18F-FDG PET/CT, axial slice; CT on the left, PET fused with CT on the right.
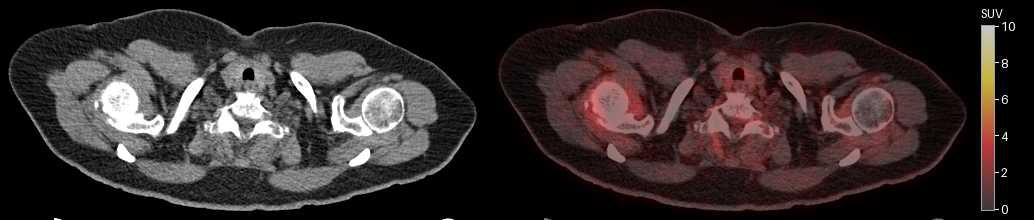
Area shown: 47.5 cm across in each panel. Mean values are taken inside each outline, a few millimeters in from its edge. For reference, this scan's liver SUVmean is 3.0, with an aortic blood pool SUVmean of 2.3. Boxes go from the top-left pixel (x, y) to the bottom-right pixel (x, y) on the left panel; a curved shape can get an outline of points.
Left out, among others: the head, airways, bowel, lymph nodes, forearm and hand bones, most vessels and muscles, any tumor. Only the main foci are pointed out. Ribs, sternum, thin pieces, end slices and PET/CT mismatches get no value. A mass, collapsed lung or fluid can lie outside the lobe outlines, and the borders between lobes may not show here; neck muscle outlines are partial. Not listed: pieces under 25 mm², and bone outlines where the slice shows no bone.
The slice passes through the lower neck.
The left thyroid lobe is at (250, 63) to (271, 89), SUVmean 1.8, below the liver. The right thyroid lobe is at (223, 62) to (250, 85), SUVmean 1.6, below the liver. Left deep back muscles (part) (249, 135) to (275, 164): SUVmean 1.3. Right deep back muscles (part), (209, 133) to (235, 160), SUVmean 1.6. Left clavicle outline (291, 72) (299, 74) (310, 86) (316, 102) (315, 112) (308, 99) (294, 83): SUVmean 1.1. The right clavicle is at outline (199, 78) (203, 80) (201, 85) (175, 129) (168, 132) (167, 129) (186, 90). The left humerus is at (361, 87) to (403, 134), SUVmean 0.6. Right humerus, (100, 81) to (139, 113), SUVmean 1.4. The left scapula is at (332, 98) to (374, 135) and (350, 149) to (370, 165), SUVmean 1.1. The right scapula is at (105, 112) to (163, 135) and (117, 144) to (133, 161), SUVmean 1.2. Vertebrae (parts of two levels) (215, 99) to (264, 141) and (210, 119) to (223, 132) and (261, 121) to (281, 137): SUVmean 1.4.